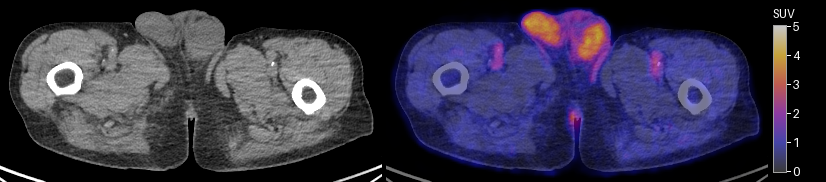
PET/CT with FDG, transverse slice; left: CT; right: fused PET/CT.
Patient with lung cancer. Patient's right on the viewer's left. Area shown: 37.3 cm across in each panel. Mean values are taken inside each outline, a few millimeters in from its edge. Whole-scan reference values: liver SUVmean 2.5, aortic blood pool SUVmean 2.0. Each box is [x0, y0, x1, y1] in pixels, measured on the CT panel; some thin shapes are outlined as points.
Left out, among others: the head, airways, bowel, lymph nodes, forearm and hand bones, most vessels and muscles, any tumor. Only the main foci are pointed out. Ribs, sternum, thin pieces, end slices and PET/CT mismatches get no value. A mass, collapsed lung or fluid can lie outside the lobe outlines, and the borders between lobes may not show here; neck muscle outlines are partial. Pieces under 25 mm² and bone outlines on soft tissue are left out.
Level of the upper thighs, below the pelvic bones.
Outlined structures:
- Left gluteus maximus: [240, 122, 326, 156]; mean SUV 0.9
- Right gluteus maximus: [59, 111, 145, 152]; mean SUV 0.8
- Left femur: [292, 78, 325, 113]; mean SUV 0.6
- Right femur: [46, 62, 82, 95]; mean SUV 0.7